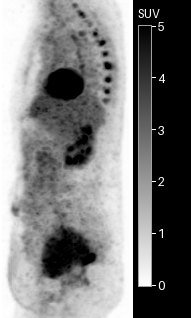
FDG PET of the trunk, maximum intensity projection, seen from the left side, shoulders to thighs, in inverted gray scale.
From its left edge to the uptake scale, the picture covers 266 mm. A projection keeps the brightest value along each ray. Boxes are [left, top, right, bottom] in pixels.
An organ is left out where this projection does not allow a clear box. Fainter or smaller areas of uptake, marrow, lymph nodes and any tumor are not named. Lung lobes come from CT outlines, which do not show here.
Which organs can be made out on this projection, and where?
Organs that stand out:
- Heart: [31, 56, 85, 110]; peak above SUV 5, the top of the scale
- Liver: [24, 78, 106, 147]; projected value about SUV 3.3
- Urinary bladder: [40, 226, 95, 281]; peak above SUV 5, the top of the scale
- Kidney region: [60, 121, 97, 174]; peak above SUV 5, the top of the scale
Focal uptake at the level of the chest, at [104, 61, 111, 69]: peak above SUV 5, the top of the scale. A focus of increased uptake lies at the level of the chest, at [104, 76, 111, 83]; peak above SUV 5, the top of the scale. Focal uptake at the level of the chest, at [98, 40, 105, 45]: peak above SUV 5, the top of the scale.